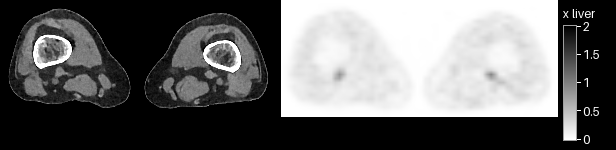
18F-FDG PET/CT, axial slice; left: CT; right: PET, darker meaning more uptake.
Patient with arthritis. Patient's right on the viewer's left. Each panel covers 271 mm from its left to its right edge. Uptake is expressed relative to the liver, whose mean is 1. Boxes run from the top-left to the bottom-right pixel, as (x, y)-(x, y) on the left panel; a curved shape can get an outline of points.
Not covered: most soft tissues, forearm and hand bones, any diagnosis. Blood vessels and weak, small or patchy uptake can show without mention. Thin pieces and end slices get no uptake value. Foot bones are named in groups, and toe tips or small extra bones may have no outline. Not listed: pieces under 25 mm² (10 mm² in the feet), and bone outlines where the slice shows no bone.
Thigh level.
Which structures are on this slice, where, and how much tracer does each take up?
Left femur, (203, 40)-(241, 71), mean uptake 0.1 times the liver's. The right femur is at (33, 34)-(72, 67), mean uptake 0.1 times the liver's.